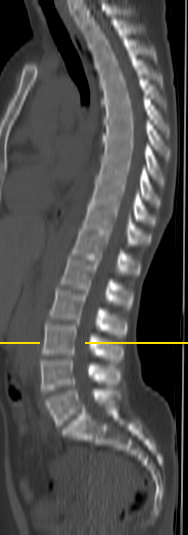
The yellow line on this side view shows where the following axial slice lies.
The line crosses the L3 vertebral body.
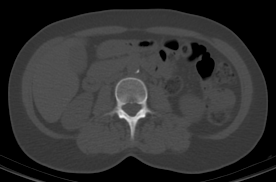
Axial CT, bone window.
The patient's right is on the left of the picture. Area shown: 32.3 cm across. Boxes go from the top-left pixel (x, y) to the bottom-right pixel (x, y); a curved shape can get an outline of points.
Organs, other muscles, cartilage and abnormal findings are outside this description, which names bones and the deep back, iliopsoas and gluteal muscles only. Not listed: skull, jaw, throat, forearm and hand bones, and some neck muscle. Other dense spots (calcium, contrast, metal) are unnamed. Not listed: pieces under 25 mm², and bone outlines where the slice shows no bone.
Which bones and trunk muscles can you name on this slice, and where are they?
| Structure | Location |
|---|---|
| L3 vertebra | outline (125, 78) (135, 78) (144, 84) (145, 106) (152, 111) (136, 121) (132, 138) (130, 126) (124, 118) (115, 112) (106, 114) (117, 106) (115, 87) |
| left deep back muscles | (138, 119) to (186, 152) |
| right deep back muscles | (79, 121) to (128, 152) |
| left psoas | (149, 85) to (169, 110) |
| right psoas | (95, 86) to (110, 111) |